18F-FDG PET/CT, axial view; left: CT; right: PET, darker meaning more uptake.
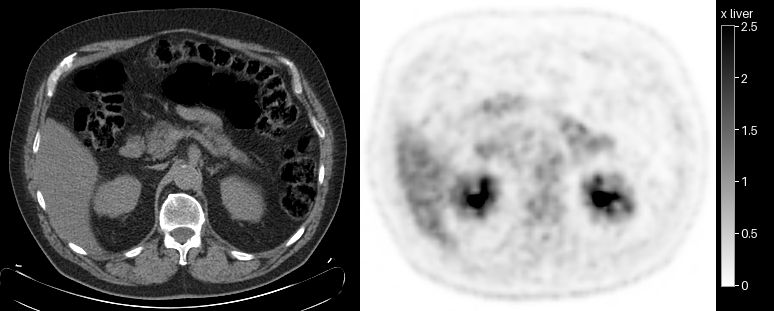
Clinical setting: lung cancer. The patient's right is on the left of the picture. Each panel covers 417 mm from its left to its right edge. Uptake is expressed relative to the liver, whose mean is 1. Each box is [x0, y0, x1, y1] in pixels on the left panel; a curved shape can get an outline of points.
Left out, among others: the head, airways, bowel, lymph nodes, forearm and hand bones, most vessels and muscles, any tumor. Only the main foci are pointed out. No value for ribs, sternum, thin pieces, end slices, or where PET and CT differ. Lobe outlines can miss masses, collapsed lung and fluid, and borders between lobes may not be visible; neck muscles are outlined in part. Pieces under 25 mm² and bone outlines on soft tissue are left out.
The slice passes through the abdomen.
| Structure | Location | Uptake |
|---|---|---|
| left adrenal | [207, 164, 221, 174] | - |
| left kidney | [221, 177, 262, 219] | about 2.4 x liver |
| right kidney | [94, 175, 141, 217] | about 2.4 x liver |
| liver | [38, 118, 100, 251] | mean uptake on this slice 1.0 times the whole liver's mean |
| pancreas | [147, 122, 175, 158] and [202, 124, 248, 163] | about 0.7 x liver |
| aorta | [174, 164, 201, 188] | about 0.9 x liver |
| IVC | [152, 164, 165, 169] | - |
| portal or splenic vein | outline 181,129 202,134 218,152 218,155 213,155 200,141 189,135 175,141 172,140 171,132 | - |
| left paraspinal muscles | [189, 247, 248, 280] | about 0.3 x liver |
| right paraspinal muscles | [109, 248, 176, 282] | about 0.4 x liver |
| vertebrae (parts of two levels) | [160, 194, 202, 246] and outline 172,241 180,245 184,245 188,241 192,241 195,244 195,246 191,246 186,251 184,264 180,263 180,252 176,248 168,246 | about 0.9 x liver |
| right ribs | [33, 132, 38, 151] and [37, 191, 44, 208] and [69, 243, 84, 254] and [125, 248, 141, 256] | - |
| left ribs | [314, 122, 323, 136] and [319, 166, 324, 182] and [288, 228, 303, 244] and [232, 252, 251, 259] | - |
Increased uptake in or close to the left kidney lies at [230, 188, 260, 211]; peak above the display maximum of 2.5 x liver. Increased uptake in or close to the right kidney lies at [104, 178, 130, 209]; peak above the display maximum of 2.5 x liver.